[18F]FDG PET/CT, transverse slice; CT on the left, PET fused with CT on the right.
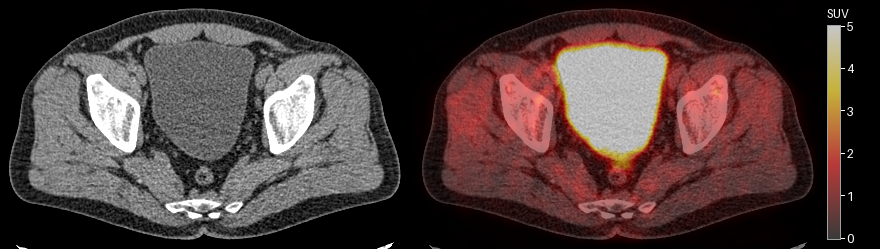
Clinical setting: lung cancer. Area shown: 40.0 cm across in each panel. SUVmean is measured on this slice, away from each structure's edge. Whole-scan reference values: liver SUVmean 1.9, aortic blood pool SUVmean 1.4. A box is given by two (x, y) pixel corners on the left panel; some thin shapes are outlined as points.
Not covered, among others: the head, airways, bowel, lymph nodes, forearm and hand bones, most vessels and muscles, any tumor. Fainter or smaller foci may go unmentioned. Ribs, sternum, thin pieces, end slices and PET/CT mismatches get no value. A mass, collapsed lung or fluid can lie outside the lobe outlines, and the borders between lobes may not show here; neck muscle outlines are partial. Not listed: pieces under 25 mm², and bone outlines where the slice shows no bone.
Pelvic level.
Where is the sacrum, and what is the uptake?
At (166, 199)-(219, 218) and (225, 202)-(241, 212); SUVmean 0.7.
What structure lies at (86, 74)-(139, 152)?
Right ilium and acetabulum, SUVmean 1.4.
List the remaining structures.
Urinary bladder: (145, 42)-(253, 158); peak above SUV 5, the top of the scale
Left gluteus maximus: outline (369, 156) (375, 159) (379, 171) (378, 180) (370, 186) (306, 196) (255, 221) (243, 220) (240, 215) (243, 208) (260, 194) (294, 174) (332, 168); SUVmean 0.6
Left external iliac artery: (265, 64)-(273, 73)
Right external iliac artery: (126, 60)-(136, 70)
Right iliopsoas: (80, 56)-(136, 93); SUVmean 1.1
Right gluteus medius: (34, 85)-(85, 161); SUVmean 1.2
Left external iliac vein: (256, 70)-(267, 87)
Right external iliac vein: (136, 67)-(145, 84)
Right gluteus minimus: outline (68, 76) (76, 80) (79, 107) (88, 121) (104, 134) (108, 144) (86, 138) (66, 116) (60, 91); SUVmean 1.1
Right gluteus maximus: outline (39, 151) (65, 164) (105, 171) (144, 188) (164, 207) (167, 216) (161, 221) (151, 220) (119, 204) (37, 186) (32, 178) (32, 168); SUVmean 0.6
Left gluteus minimus: outline (325, 74) (336, 80) (338, 113) (324, 135) (313, 143) (299, 146) (322, 110) (322, 79); SUVmean 1.0
Left ilium and acetabulum: (263, 74)-(313, 153); SUVmean 1.3
Left gluteus medius: (297, 82)-(370, 166); SUVmean 0.9
Left iliopsoas: (266, 54)-(321, 89); SUVmean 1.1